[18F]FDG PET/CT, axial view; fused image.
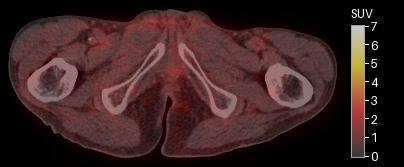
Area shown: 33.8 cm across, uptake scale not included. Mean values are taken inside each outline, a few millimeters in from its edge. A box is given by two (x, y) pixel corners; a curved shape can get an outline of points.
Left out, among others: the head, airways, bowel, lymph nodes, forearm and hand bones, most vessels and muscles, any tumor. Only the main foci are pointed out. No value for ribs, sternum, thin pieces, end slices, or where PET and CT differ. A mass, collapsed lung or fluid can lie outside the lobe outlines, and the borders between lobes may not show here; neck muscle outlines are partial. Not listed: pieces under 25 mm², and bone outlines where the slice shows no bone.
Pelvic level.
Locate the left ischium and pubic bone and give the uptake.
Outline (178, 42) (194, 54) (195, 61) (213, 85) (235, 97) (234, 107) (228, 115) (219, 116) (213, 112) (206, 89) (179, 55); SUVmean about 0.8.
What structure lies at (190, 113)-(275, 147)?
Left gluteus maximus, SUVmean about 0.7.
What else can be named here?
Right iliopsoas: (64, 43)-(83, 61); SUVmean about 0.8
Left femur: (265, 64)-(313, 107); SUVmean about 0.6
Left iliopsoas: (266, 52)-(278, 65)
Right femur: (27, 58)-(77, 102); SUVmean about 0.6
Right inferior pubic (ischiopubic) ramus and ischium: outline (158, 43) (163, 43) (160, 58) (134, 83) (125, 108) (120, 113) (110, 112) (102, 101) (102, 89) (131, 79); SUVmean about 0.9
Right gluteus maximus: (58, 108)-(137, 144); SUVmean about 0.7